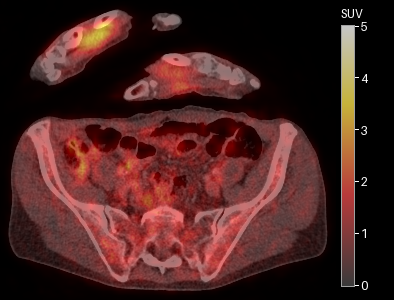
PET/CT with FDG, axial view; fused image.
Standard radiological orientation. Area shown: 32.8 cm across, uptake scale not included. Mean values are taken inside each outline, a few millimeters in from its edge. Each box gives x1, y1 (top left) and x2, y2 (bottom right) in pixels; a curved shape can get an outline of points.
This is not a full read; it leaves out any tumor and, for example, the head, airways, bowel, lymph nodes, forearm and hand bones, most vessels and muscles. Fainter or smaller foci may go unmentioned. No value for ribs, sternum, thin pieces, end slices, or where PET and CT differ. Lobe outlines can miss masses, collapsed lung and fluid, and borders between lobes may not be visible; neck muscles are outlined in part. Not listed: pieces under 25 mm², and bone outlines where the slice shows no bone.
Pelvis.
Structures:
- Left iliac artery: x1=213 y1=167 x2=218 y2=174
- Right iliac artery: x1=116 y1=167 x2=126 y2=175
- Left iliac vein: x1=205 y1=181 x2=220 y2=195
- Right iliac vein: x1=116 y1=178 x2=129 y2=191
- Left paraspinal muscles: x1=168 y1=269 x2=193 y2=282; mean SUV 1.0
- Right paraspinal muscles: x1=133 y1=264 x2=157 y2=280; mean SUV 0.8
- Left gluteus maximus: x1=225 y1=232 x2=295 y2=271; mean SUV 0.6
- Right gluteus maximus: x1=41 y1=230 x2=103 y2=271; mean SUV 0.6
- Left gluteus medius: outline 307,153 312,156 317,170 317,195 309,219 301,225 267,229 254,239 241,243 245,230 259,216 295,194; mean SUV 0.6
- Right gluteus medius: outline 17,170 23,170 29,176 45,200 80,224 87,236 84,242 31,219 14,182; mean SUV 0.7
- Left gluteus minimus: outline 296,140 303,149 303,162 294,189 283,202 262,211 284,183 291,144; mean SUV 0.7
- Right gluteus minimus: outline 28,147 33,150 41,179 63,206 56,205 34,185 28,166
- Left iliopsoas muscle: x1=218 y1=140 x2=275 y2=203; mean SUV 0.8
- Right iliopsoas muscle: x1=56 y1=156 x2=117 y2=202; mean SUV 0.9
- Left iliac bone: outline 285,123 297,132 290,143 280,189 250,218 217,274 209,280 202,279 199,266 205,262 222,213 228,207 252,200 261,191 278,146 281,124; mean SUV 1.3
- Right iliac bone: outline 39,121 49,121 47,132 56,172 67,191 84,203 103,206 107,229 123,249 127,272 123,282 111,274 76,213 45,182 36,147 28,134 28,129; mean SUV 1.3
- Sacrum: x1=105 y1=206 x2=218 y2=272; mean SUV 1.4